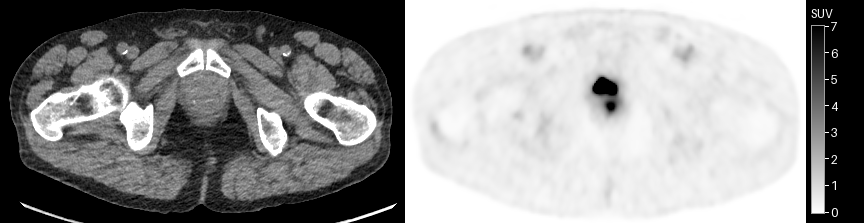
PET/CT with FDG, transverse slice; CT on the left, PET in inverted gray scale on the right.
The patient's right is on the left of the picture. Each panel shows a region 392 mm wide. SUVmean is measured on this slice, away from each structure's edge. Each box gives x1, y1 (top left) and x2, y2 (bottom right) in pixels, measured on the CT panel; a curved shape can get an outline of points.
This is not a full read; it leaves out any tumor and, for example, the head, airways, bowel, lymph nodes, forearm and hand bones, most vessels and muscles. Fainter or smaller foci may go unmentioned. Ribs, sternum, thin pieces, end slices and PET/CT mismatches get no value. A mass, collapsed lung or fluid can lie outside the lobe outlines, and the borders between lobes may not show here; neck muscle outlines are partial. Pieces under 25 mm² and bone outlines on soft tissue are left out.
The slice passes through the pelvis.
On this slice:
- Left femoral artery: x1=281 y1=45 x2=290 y2=55
- Right femoral artery: x1=117 y1=43 x2=127 y2=53
- Right femoral vein: x1=128 y1=47 x2=137 y2=56
- Left gluteus maximus: x1=224 y1=147 x2=371 y2=198; SUVmean about 0.5
- Right gluteus maximus: x1=37 y1=143 x2=186 y2=197; SUVmean about 0.5
- Left iliopsoas: x1=294 y1=56 x2=335 y2=88; SUVmean about 0.6
- Right iliopsoas: x1=76 y1=49 x2=112 y2=76; SUVmean about 0.5
- Left ischium: x1=257 y1=108 x2=286 y2=155; SUVmean about 0.8
- Left pubic body: x1=206 y1=49 x2=229 y2=77; SUVmean about 0.8
- Right ischium: x1=120 y1=105 x2=152 y2=150; SUVmean about 1.1
- Right pubic bone: x1=177 y1=49 x2=203 y2=76; SUVmean about 0.9
- Left femur: x1=304 y1=91 x2=375 y2=144; SUVmean about 0.3
- Right femur: x1=31 y1=76 x2=128 y2=140; SUVmean about 0.4
There is increased uptake at x1=187 y1=77 x2=212 y2=112 (peak over SUV 7, where the scale ends).